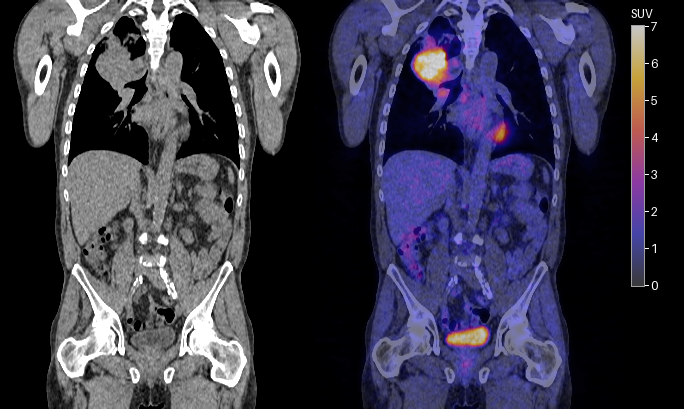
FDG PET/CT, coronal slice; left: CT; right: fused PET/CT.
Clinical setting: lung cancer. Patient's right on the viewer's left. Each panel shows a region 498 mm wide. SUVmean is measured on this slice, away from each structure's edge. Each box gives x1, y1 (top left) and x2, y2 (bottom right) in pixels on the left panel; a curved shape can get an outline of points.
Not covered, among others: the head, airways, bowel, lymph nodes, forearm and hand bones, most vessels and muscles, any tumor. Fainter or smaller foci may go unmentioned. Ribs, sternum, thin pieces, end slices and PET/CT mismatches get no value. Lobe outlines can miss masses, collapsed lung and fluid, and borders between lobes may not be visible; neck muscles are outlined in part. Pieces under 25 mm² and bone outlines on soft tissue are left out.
The plane lies in the middle of the trunk.
Left adrenal at x1=176 y1=178 x2=181 y2=192. The bladder is at x1=131 y1=328 x2=173 y2=346, peak above the display maximum of SUV 7. Left kidney: x1=186 y1=214 x2=195 y2=222. The right kidney is at x1=112 y1=221 x2=116 y2=226. Liver x1=68 y1=150 x2=140 y2=243: mean SUV 1.4. The lower lobe of the left lung is at x1=177 y1=96 x2=239 y2=166, mean SUV 0.5. Lower lobe of the right lung, x1=68 y1=98 x2=146 y2=162, mean SUV 0.3. Upper lobe of the left lung x1=170 y1=13 x2=229 y2=97: mean SUV 0.4. Upper lobe of the right lung, x1=78 y1=47 x2=118 y2=102, mean SUV 0.3. Pancreas, x1=196 y1=184 x2=215 y2=196, mean SUV 1.2. The spleen is at x1=227 y1=167 x2=233 y2=181. Stomach with its contents x1=177 y1=154 x2=217 y2=179: mean SUV 1.6. Left atrium at x1=141 y1=109 x2=151 y2=117. Aorta x1=153 y1=105 x2=177 y2=228 and x1=164 y1=53 x2=181 y2=102: mean SUV 1.1. The left iliac artery is at x1=161 y1=268 x2=176 y2=297. Right iliac artery: x1=130 y1=276 x2=141 y2=294. Left iliac vein, x1=144 y1=266 x2=165 y2=290 and x1=175 y1=302 x2=180 y2=314, mean SUV 0.8. Right common iliac vein at x1=134 y1=263 x2=142 y2=277. Right iliac vein at x1=125 y1=295 x2=132 y2=309. IVC: x1=131 y1=174 x2=144 y2=226. Portal or splenic vein: x1=194 y1=184 x2=199 y2=188. Pulmonary artery: x1=189 y1=90 x2=195 y2=100. Right gluteus maximus: x1=76 y1=392 x2=83 y2=408. Left gluteus medius x1=225 y1=274 x2=242 y2=335: mean SUV 1.1. Right gluteus medius x1=57 y1=276 x2=78 y2=339: mean SUV 0.9. The left gluteus minimus is at x1=213 y1=289 x2=230 y2=337, mean SUV 0.9. Right gluteus minimus outline 80,285 83,287 90,302 90,320 83,331 76,337 71,337 71,334 79,325 82,314: mean SUV 0.6. Left iliopsoas muscle, x1=171 y1=238 x2=218 y2=312, mean SUV 0.7. Right iliopsoas muscle x1=86 y1=236 x2=132 y2=310: mean SUV 0.8. Left iliac bone and acetabulum, outline 225,261 228,261 231,269 219,287 210,308 212,329 210,331 198,329 190,337 188,335 185,342 193,352 191,354 186,352 180,355 180,341 184,323 189,313 213,288, mean SUV 0.9. Left ischiopubic ramus and ischium, x1=164 y1=366 x2=174 y2=384, mean SUV 0.7. Right iliac bone and acetabulum outline 75,263 81,266 86,279 100,299 118,315 123,338 122,355 114,352 115,347 119,344 119,340 116,337 114,339 112,334 104,329 94,329 92,323 95,313 90,298 80,281 72,273: mean SUV 0.9. The right ischiopubic ramus is at x1=129 y1=368 x2=138 y2=382. The left femur is at x1=189 y1=328 x2=245 y2=385, mean SUV 0.6. The right femur is at x1=57 y1=326 x2=114 y2=378, mean SUV 0.6. Left humerus, x1=264 y1=53 x2=279 y2=97, mean SUV 0.5. The right humerus is at x1=34 y1=54 x2=50 y2=95, mean SUV 0.4. Left scapula, x1=227 y1=17 x2=258 y2=44 and x1=251 y1=2 x2=272 y2=12, mean SUV 1.0. Right scapula, outline 66,0 78,0 81,7 84,9 92,9 93,8 97,8 98,6 100,6 101,4 103,4 104,2 106,1 106,0 107,0 107,1 105,5 104,5 103,7 99,7 98,8 96,8 95,10 93,10 92,12 90,12 89,14 87,14 86,16 84,17 83,19 83,22 81,23 81,29 80,30 80,33 79,33 78,35 68,35 67,33 67,28 69,24 72,24 76,22 76,17 75,16 75,13 73,9 70,7 69,4 67,3, mean SUV 0.8. Vertebrae (parts of 8 levels) x1=134 y1=0 x2=152 y2=7 and x1=163 y1=0 x2=179 y2=7 and x1=147 y1=8 x2=167 y2=23 and x1=147 y1=24 x2=166 y2=38 and x1=148 y1=39 x2=165 y2=52 and x1=148 y1=51 x2=162 y2=65 and x1=150 y1=66 x2=157 y2=70 and x1=139 y1=235 x2=146 y2=243 and x1=158 y1=235 x2=167 y2=243 and x1=161 y1=257 x2=165 y2=265 and x1=143 y1=263 x2=151 y2=265: mean SUV 1.4. Right ribs: x1=126 y1=0 x2=131 y2=5 and x1=129 y1=9 x2=140 y2=14 and x1=101 y1=23 x2=111 y2=33 and x1=142 y1=23 x2=146 y2=29 and x1=87 y1=45 x2=94 y2=53 and x1=80 y1=64 x2=86 y2=76 and x1=74 y1=84 x2=80 y2=97 and x1=68 y1=103 x2=74 y2=113 and x1=65 y1=122 x2=70 y2=132 and x1=64 y1=141 x2=69 y2=153 and x1=62 y1=163 x2=66 y2=175 and x1=64 y1=189 x2=67 y2=200. The left ribs are at x1=181 y1=0 x2=196 y2=14 and x1=172 y1=9 x2=179 y2=14 and x1=168 y1=23 x2=171 y2=29 and x1=204 y1=26 x2=214 y2=37 and x1=219 y1=51 x2=226 y2=57 and x1=225 y1=68 x2=231 y2=78 and x1=230 y1=86 x2=236 y2=97 and x1=235 y1=103 x2=240 y2=115 and x1=239 y1=124 x2=243 y2=138 and x1=239 y1=144 x2=243 y2=157 and x1=240 y1=167 x2=242 y2=179 and x1=237 y1=193 x2=240 y2=203.
Increased uptake in the chest, right of the midline, next to the upper lobe of the right lung covers x1=97 y1=38 x2=134 y2=97 (peak above the display maximum of SUV 7). A focus of increased uptake lies in the chest, right of the midline, at x1=137 y1=60 x2=141 y2=65; SUV up to 2.8 here.